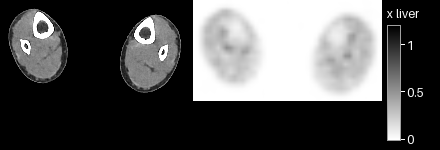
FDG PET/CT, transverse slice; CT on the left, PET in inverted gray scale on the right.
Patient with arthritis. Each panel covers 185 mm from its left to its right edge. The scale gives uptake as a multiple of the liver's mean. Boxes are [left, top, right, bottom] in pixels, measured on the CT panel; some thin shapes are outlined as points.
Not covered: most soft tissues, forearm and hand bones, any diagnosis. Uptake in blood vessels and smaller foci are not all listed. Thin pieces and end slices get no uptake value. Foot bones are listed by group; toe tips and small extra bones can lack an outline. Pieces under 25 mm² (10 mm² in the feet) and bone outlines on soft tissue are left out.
The slice passes through the lower legs.
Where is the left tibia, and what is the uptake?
At [134, 17, 155, 44]; about 0.1 x liver.
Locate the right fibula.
At [21, 38, 30, 53].
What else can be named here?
Right tibia: [33, 11, 53, 37]; about 0.1 x liver
Left fibula: [159, 43, 169, 60]